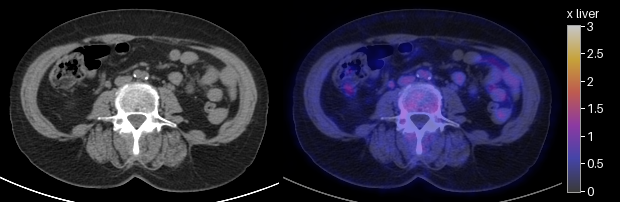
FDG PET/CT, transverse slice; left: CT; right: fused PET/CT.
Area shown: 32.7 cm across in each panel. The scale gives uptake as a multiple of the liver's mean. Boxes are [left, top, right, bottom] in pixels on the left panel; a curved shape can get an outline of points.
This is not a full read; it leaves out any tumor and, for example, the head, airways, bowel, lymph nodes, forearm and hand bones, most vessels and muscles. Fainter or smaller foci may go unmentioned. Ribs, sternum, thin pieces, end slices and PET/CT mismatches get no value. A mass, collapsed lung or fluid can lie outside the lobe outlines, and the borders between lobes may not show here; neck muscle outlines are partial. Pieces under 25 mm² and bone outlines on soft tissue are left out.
Abdomen.
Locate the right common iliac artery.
At [135, 72, 139, 76].
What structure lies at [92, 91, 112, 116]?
Right psoas muscle, about 0.5 x liver.
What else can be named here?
Left psoas muscle: [159, 87, 178, 115]; about 0.4 x liver
Left paraspinal muscles: [142, 130, 184, 167]; about 0.4 x liver
Vertebrae (parts of two levels): outline 135,84 147,85 155,91 158,97 157,114 175,125 163,124 159,129 145,127 137,139 137,153 133,152 135,139 128,126 115,130 110,120 99,119 115,116 118,113 118,92 127,85 and [121, 127, 129, 132]; about 0.8 x liver
Left common iliac artery: [142, 73, 147, 78]
Right paraspinal muscles: [87, 127, 131, 165]; about 0.4 x liver
IVC: [115, 76, 130, 84]